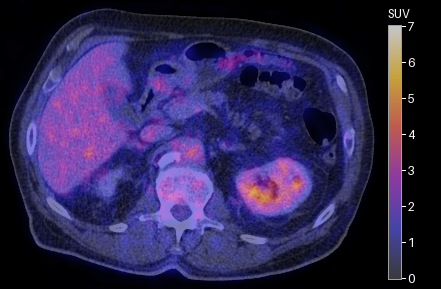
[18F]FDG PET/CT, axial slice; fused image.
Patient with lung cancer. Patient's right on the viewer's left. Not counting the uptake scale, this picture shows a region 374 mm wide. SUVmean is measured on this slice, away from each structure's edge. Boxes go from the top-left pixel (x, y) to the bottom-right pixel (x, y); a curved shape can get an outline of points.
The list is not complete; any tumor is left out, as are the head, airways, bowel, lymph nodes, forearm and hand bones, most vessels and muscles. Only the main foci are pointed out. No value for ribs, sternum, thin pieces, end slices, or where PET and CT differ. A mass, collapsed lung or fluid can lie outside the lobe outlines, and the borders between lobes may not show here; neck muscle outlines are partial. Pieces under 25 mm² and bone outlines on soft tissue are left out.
Abdominal level.
Anatomy and uptake:
- Left adrenal gland: (219, 141) to (243, 151)
- Right adrenal gland: (128, 138) to (147, 150)
- Gallbladder: (100, 83) to (130, 123); SUVmean about 1.5
- Left kidney: (236, 158) to (312, 216); SUVmean about 3.0
- Right kidney: (94, 167) to (124, 196)
- Liver: (37, 43) to (129, 193); SUVmean about 2.4
- Pancreas: (165, 91) to (226, 113) and (248, 123) to (261, 137) and (233, 114) to (244, 125); SUVmean about 1.2
- Stomach: (148, 40) to (232, 93); SUVmean about 1.2
- Aorta: (179, 138) to (204, 160); SUVmean about 2.7
- Inferior vena cava: (141, 124) to (170, 142); SUVmean about 2.2
- Portal and splenic vein: (170, 103) to (213, 119); SUVmean about 1.4
- Left deep back muscles: (184, 229) to (260, 267); SUVmean about 0.9
- Right deep back muscles: (88, 224) to (172, 259); SUVmean about 1.0
- Left psoas: (210, 195) to (226, 216)
- Right psoas: (141, 189) to (153, 206)
- Vertebra: (159, 152) to (176, 165) and (141, 169) to (221, 242); SUVmean about 2.2
- Right ribs: (27, 121) to (35, 153) and (47, 197) to (69, 217) and (110, 223) to (126, 231)
- Left ribs: (344, 129) to (353, 153) and (314, 203) to (333, 227) and (242, 235) to (266, 242)
On PET there is increased uptake at (248, 186) to (271, 202) and (294, 180) to (299, 187), in or next to the left kidney (highest among them: peak SUV 5.6 in this picture).